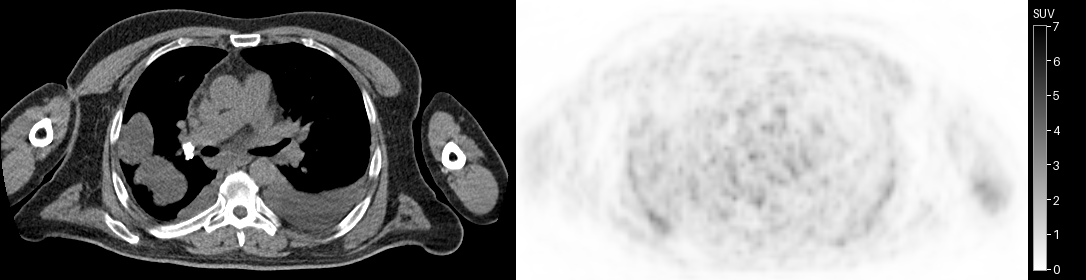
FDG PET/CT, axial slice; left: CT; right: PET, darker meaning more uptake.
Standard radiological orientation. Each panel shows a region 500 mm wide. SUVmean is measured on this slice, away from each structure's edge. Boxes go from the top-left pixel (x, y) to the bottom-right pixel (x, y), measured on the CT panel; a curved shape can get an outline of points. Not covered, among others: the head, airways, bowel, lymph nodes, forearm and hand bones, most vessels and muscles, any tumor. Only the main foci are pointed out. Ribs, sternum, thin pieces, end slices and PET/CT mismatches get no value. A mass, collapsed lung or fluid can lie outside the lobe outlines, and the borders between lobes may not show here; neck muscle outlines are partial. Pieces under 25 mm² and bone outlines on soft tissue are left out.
Chest.
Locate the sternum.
At (230, 34) to (260, 46).
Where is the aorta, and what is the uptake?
At (209, 76) to (239, 108) and (249, 156) to (277, 184); mean SUV 1.0.
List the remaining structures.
Right paraspinal muscles: (194, 227) to (236, 249); mean SUV 0.8
Right humerus: (29, 119) to (52, 146); mean SUV 0.3
Left humerus: (442, 142) to (465, 169); mean SUV 0.4
Pulmonary artery: (189, 73) to (270, 144) and (291, 149) to (300, 160); mean SUV 0.9
Right scapula: (106, 216) to (137, 242); mean SUV 0.9
Left paraspinal muscles: (246, 229) to (282, 251); mean SUV 0.8
Vertebrae (parts of two levels): (223, 172) to (253, 188) and outline (249, 185) (256, 187) (254, 211) (271, 222) (273, 234) (260, 226) (235, 226) (233, 223) (224, 223) (210, 231) (204, 228) (223, 214) (231, 199) (247, 192) and (237, 230) to (243, 245); mean SUV 1.1
Upper lobe of the left lung: (241, 42) to (370, 151); mean SUV 0.6
Right ribs: (146, 41) to (180, 64) and (111, 112) to (120, 143) and (114, 173) to (126, 208) and outline (219, 197) (224, 202) (222, 211) (193, 231) (173, 237) (160, 237) (151, 231) (182, 224) (211, 208)
Lower lobe of the left lung: (280, 139) to (368, 192); mean SUV 0.8
Upper lobe of the right lung: (124, 47) to (225, 153) and (121, 161) to (134, 174) and (176, 156) to (199, 164); mean SUV 0.6
Lower lobe of the right lung: outline (198, 159) (216, 172) (214, 188) (202, 185) (175, 216) (168, 213) (163, 217) (155, 216) (137, 201) (133, 189) (144, 187) (150, 203) (156, 208) (163, 209) (179, 202) (189, 189) (189, 179) (177, 165)
Left ribs: (308, 41) to (334, 57) and (363, 92) to (374, 121) and (369, 150) to (380, 177) and (257, 198) to (280, 226) and outline (368, 198) (367, 206) (356, 223) (344, 234) (326, 240) (337, 233) (338, 224)
There is a focus of increased uptake in the chest, right of the midline (SUV up to 3.1 here), at (133, 212) to (146, 224).